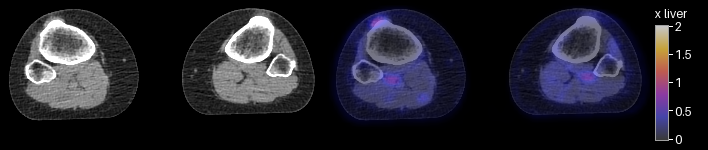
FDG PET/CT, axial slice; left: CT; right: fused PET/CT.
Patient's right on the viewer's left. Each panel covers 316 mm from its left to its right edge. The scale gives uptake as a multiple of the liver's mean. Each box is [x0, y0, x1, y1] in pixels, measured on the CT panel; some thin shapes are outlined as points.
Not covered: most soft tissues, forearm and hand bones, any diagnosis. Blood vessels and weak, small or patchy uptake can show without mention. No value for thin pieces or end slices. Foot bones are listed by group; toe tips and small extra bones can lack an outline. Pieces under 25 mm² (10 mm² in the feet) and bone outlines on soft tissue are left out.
Lower legs.
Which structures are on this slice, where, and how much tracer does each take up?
Left fibula, [267, 55, 294, 76], about 0.1 x liver. The right fibula is at [26, 60, 55, 83], about 0.1 x liver. The left tibia is at [225, 16, 274, 63], about 0.1 x liver. Right tibia, [39, 19, 95, 65], about 0.1 x liver.